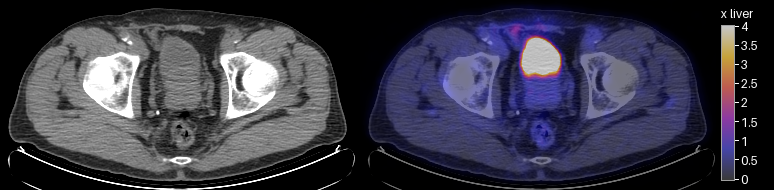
PET/CT with FDG, transverse slice; CT on the left, PET fused with CT on the right.
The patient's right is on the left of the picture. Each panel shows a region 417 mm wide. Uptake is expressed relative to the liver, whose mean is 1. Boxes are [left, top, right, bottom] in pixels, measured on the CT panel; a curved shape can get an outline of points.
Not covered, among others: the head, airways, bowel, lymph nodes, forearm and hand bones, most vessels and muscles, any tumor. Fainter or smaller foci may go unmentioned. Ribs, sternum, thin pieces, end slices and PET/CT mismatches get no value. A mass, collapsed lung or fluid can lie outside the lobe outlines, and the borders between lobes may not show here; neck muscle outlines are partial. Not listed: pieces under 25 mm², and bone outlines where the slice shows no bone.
The slice passes through the pelvis.
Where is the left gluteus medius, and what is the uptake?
At [288, 66, 324, 115]; about 0.4 x liver.
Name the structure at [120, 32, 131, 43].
Right external iliac or femoral artery.
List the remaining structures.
Right external iliac or femoral vein: [131, 38, 145, 53]
Left gluteus minimus: [274, 59, 301, 106]; about 0.3 x liver
Left iliopsoas muscle: [239, 31, 285, 55]; about 0.3 x liver
Left iliac bone and acetabulum: [221, 52, 274, 118]; about 0.3 x liver
Right iliopsoas muscle: [73, 28, 120, 53]; about 0.4 x liver
Right gluteus medius: [27, 68, 68, 118]; about 0.3 x liver
Right femur: [88, 67, 113, 89]
Coccyx or lowest sacrum: [169, 157, 191, 164]
Left external iliac or femoral vein: [221, 38, 233, 50]
Left gluteus maximus: [200, 113, 323, 168]; about 0.3 x liver
Right iliac bone and acetabulum: [83, 53, 138, 117]; about 0.4 x liver
Right gluteus minimus: [64, 66, 97, 108]; about 0.3 x liver
Left external iliac or femoral artery: [232, 33, 242, 43]
Bladder: [159, 36, 200, 91]; peak above the display maximum of 4 x liver
Right gluteus maximus: [33, 113, 161, 170]; about 0.3 x liver
Left femur: [243, 60, 277, 97]; about 0.1 x liver
Increased uptake in or close to the bladder lies at [160, 36, 201, 76]; peak above the display maximum of 4 x liver.